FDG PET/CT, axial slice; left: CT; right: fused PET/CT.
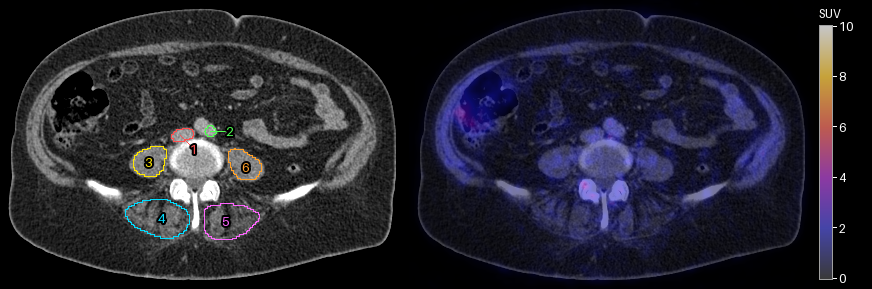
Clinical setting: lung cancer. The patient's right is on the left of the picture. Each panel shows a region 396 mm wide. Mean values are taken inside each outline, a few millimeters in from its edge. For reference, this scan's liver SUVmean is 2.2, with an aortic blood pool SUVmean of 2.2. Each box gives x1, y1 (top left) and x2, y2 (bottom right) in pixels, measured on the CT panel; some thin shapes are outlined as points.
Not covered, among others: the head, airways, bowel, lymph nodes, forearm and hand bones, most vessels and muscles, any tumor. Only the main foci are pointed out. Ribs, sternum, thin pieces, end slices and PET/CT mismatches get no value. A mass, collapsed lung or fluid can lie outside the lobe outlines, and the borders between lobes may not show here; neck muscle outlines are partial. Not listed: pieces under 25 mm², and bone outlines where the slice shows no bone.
Level of the iliac crests.
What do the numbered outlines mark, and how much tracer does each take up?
1: inferior vena cava, SUVmean 1.6, below the liver
2: left common iliac artery
3: right psoas, SUVmean 1.3
4: right deep back muscles, SUVmean 0.8
5: left deep back muscles, SUVmean 0.8
6: left psoas, SUVmean 1.2
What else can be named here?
Right common iliac artery: x1=197 y1=122 x2=204 y2=130
Left ilium: outline 315,182 317,182 316,186 293,200 277,201 276,203 274,201 275,197 280,194 290,193 297,188
Right ilium: x1=85 y1=181 x2=121 y2=198
Vertebrae (parts of two levels): x1=188 y1=139 x2=222 y2=164 and x1=171 y1=151 x2=176 y2=164 and x1=169 y1=179 x2=187 y2=198 and x1=205 y1=181 x2=219 y2=200 and x1=175 y1=190 x2=188 y2=201 and x1=200 y1=190 x2=213 y2=200 and x1=192 y1=193 x2=199 y2=227